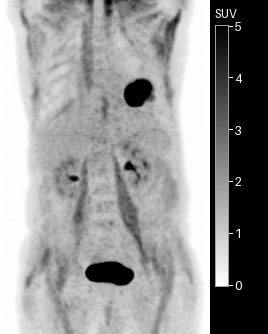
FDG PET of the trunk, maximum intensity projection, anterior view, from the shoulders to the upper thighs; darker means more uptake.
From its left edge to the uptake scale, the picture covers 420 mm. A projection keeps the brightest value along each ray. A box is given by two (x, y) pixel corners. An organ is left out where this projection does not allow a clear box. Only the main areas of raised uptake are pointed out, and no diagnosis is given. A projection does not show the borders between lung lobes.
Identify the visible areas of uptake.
| Structure | Location | Uptake |
|---|---|---|
| spleen | (124, 113)-(172, 162) | projected value about SUV 1.6 |
| left kidney | (113, 132)-(155, 196) | peak over SUV 5, where the scale ends |
| right kidney | (48, 147)-(87, 208) | peak over SUV 5, where the scale ends |
| urinary bladder | (83, 257)-(135, 288) | peak over SUV 5, where the scale ends |
Increased uptake in the chest, left of the midline covers (122, 77)-(155, 107) (peak over SUV 5, where the scale ends). An area of increased uptake lies over the left deep back muscles, covering (102, 0)-(138, 21); peak over SUV 5, where the scale ends. Focal uptake over the left deep back muscles, at (134, 0)-(151, 12): peak over SUV 5, where the scale ends. Increased uptake in the left arm or shoulder covers (151, 9)-(181, 63) (peak SUV 4.7 in this picture). A focus of increased uptake lies over the right deep back muscles, at (83, 0)-(94, 13); peak SUV 4.6 in this picture. Focal uptake over the left deep back muscles, at (101, 96)-(109, 108): peak SUV 3.4 in this picture.